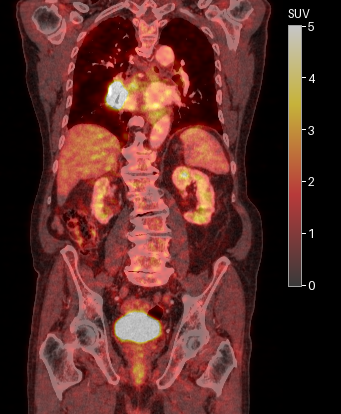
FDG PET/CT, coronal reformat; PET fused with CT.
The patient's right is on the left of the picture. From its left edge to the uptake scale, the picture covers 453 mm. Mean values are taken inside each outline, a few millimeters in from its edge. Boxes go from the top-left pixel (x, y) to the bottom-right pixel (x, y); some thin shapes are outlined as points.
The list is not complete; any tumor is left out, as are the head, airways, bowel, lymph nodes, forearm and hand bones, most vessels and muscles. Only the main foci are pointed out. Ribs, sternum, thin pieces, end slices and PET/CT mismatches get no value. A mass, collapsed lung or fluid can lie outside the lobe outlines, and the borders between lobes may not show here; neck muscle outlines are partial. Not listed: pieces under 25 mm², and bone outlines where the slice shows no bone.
The plane lies in the back part of the trunk.
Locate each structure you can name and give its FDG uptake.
Right adrenal at (112, 166) to (116, 171). Bladder, (116, 316) to (157, 342), peak above the display maximum of SUV 5. Left kidney, (172, 166) to (213, 224), mean SUV 2.8, above the liver. Right kidney (90, 177) to (111, 223): mean SUV 2.6, above the liver. Liver (56, 124) to (118, 206): mean SUV 2.2. Lower lobe of the left lung (170, 47) to (221, 133) and (159, 34) to (178, 48): mean SUV 0.7, well below the liver. Lower lobe of the right lung, (67, 74) to (129, 146), mean SUV 0.7, well below the liver. The upper lobe of the left lung is at (161, 17) to (213, 71), mean SUV 0.7, well below the liver. Upper lobe of the right lung, (73, 16) to (136, 84), mean SUV 0.8, well below the liver. Spleen (179, 128) to (228, 173): mean SUV 2.1, similar to the liver. Stomach with its contents at (174, 145) to (177, 148). The left atrium is at (147, 89) to (160, 106). Aorta (149, 115) to (169, 148) and (155, 46) to (173, 65): mean SUV 2.1, similar to the liver. Pulmonary artery at (180, 70) to (187, 80). Left paraspinal muscles at (156, 0) to (166, 2). Right paraspinal muscles at (130, 0) to (141, 1). Left gluteus medius (216, 267) to (242, 337): mean SUV 0.9. Right gluteus medius, (39, 258) to (64, 335), mean SUV 0.9. Left gluteus minimus, (205, 292) to (216, 337), mean SUV 0.8. Right gluteus minimus outline (65, 269) (70, 274) (78, 293) (78, 309) (66, 329) (54, 333) (53, 329) (61, 326) (67, 313) (68, 292) (67, 283) (65, 282): mean SUV 0.8. Left psoas muscle (164, 192) to (187, 276): mean SUV 0.9. The left iliopsoas muscle is at (184, 269) to (212, 296), mean SUV 0.8. The right psoas muscle is at (104, 207) to (129, 271), mean SUV 0.9. The right iliopsoas muscle is at (81, 267) to (109, 292), mean SUV 1.1. Left iliac bone, acetabulum and ischium, outline (222, 256) (225, 256) (229, 263) (207, 300) (204, 312) (204, 324) (209, 337) (201, 345) (199, 341) (193, 342) (193, 348) (197, 349) (195, 354) (184, 361) (168, 386) (159, 388) (156, 386) (156, 378) (168, 364) (175, 335) (183, 316) (183, 297) (185, 295) (196, 297) (206, 289) (213, 277) (214, 265), mean SUV 0.9. Right iliac bone, acetabulum and ischium, outline (67, 245) (75, 250) (78, 274) (101, 298) (101, 315) (106, 336) (107, 352) (111, 367) (118, 376) (116, 384) (109, 382) (95, 357) (83, 349) (93, 341) (91, 332) (86, 328) (73, 329) (70, 324) (79, 311) (79, 293) (61, 253) (61, 250), mean SUV 0.9. The sacrum is at (127, 272) to (168, 285), mean SUV 1.7. The left clavicle is at (197, 0) to (212, 8), mean SUV 1.0. The right clavicle is at (73, 1) to (88, 12), mean SUV 0.6. The left femur is at (197, 339) to (236, 396) and (188, 336) to (203, 351), mean SUV 0.6. Right femur, (39, 325) to (94, 399), mean SUV 0.6. Left humerus, (227, 0) to (251, 22), mean SUV 0.5. Right humerus, (32, 4) to (61, 35), mean SUV 0.4. Left scapula, (205, 2) to (241, 50), mean SUV 0.9. Right scapula, (47, 18) to (66, 43) and (68, 9) to (82, 23) and (45, 0) to (55, 4), mean SUV 1.0. Vertebrae (parts of 14 levels), (141, 0) to (155, 7) and (125, 0) to (144, 13) and (152, 2) to (174, 15) and (138, 20) to (157, 36) and (137, 38) to (155, 52) and (136, 50) to (148, 56) and (132, 116) to (141, 120) and (130, 121) to (143, 124) and (137, 134) to (143, 136) and (137, 137) to (143, 140) and (128, 142) to (146, 153) and (125, 153) to (157, 171) and (125, 174) to (159, 194) and (128, 194) to (166, 214) and (130, 212) to (170, 234) and (128, 235) to (170, 255) and (126, 252) to (173, 272), mean SUV 1.8. The right ribs are at outline (120, 2) (123, 2) (124, 6) (110, 11) (95, 21) (95, 18) (100, 15) (100, 12) and (133, 18) to (137, 25) and (77, 32) to (84, 41) and (71, 47) to (77, 56) and (67, 62) to (73, 73) and (67, 79) to (71, 88) and (65, 96) to (70, 107) and (62, 115) to (66, 126) and (58, 136) to (63, 148) and (53, 160) to (56, 172) and (46, 197) to (50, 203). Left ribs: (179, 8) to (193, 16) and (160, 19) to (165, 25) and (202, 27) to (212, 37) and (212, 44) to (219, 55) and (215, 61) to (220, 70) and (215, 74) to (220, 86) and (216, 89) to (221, 103) and (218, 110) to (223, 122) and (224, 134) to (228, 146) and (231, 162) to (235, 173) and (232, 194) to (234, 201).
Increased uptake in or close to the left kidney lies at (181, 172) to (186, 176); SUV up to 4.8 here.
There is a focus of increased uptake in the chest, right of the midline, next to the lower lobe of the right lung (peak above the display maximum of SUV 5), at (105, 80) to (127, 109). There is a focus of increased uptake in the chest, right of the midline (SUV up to 4.0 here), at (128, 81) to (135, 86).